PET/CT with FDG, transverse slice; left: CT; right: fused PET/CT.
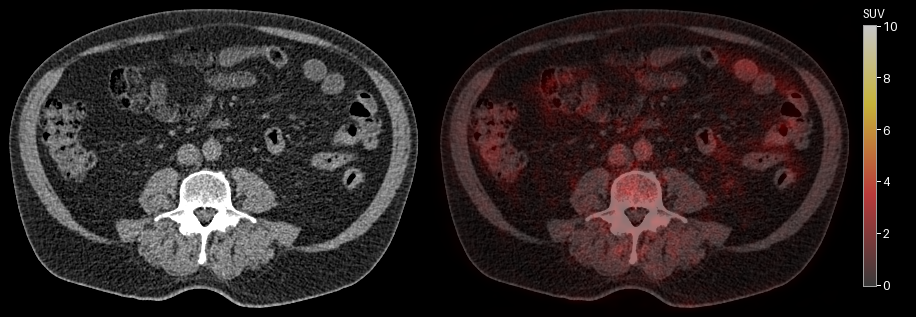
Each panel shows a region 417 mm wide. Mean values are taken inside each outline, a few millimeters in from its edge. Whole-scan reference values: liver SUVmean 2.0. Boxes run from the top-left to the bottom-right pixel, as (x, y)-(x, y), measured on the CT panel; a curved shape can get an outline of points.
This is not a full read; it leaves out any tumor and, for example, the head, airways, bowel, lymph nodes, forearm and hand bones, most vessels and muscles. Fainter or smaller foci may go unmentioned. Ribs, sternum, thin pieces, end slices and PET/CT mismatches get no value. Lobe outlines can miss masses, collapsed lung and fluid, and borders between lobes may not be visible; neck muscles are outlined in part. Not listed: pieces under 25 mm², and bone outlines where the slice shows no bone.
Abdomen.
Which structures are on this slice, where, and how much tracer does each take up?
Anatomy and uptake:
- Aorta: (201, 139)-(220, 159); SUVmean 1.8, similar to the liver
- Inferior vena cava: (178, 143)-(199, 164); SUVmean 1.6, below the liver
- Left deep back muscles: (210, 223)-(271, 276); SUVmean 0.9
- Right deep back muscles: (140, 223)-(199, 272); SUVmean 0.9
- Left psoas: (232, 169)-(273, 211); SUVmean 0.8
- Right psoas: (141, 169)-(177, 211); SUVmean 0.8
- Vertebrae (parts of two levels): outline (200, 171) (220, 172) (228, 183) (231, 205) (254, 219) (240, 218) (234, 225) (224, 227) (217, 224) (212, 228) (203, 245) (203, 262) (198, 261) (203, 240) (193, 222) (186, 225) (183, 233) (181, 223) (176, 219) (169, 216) (155, 219) (180, 205) (184, 179) and (187, 223)-(194, 232); SUVmean 1.8